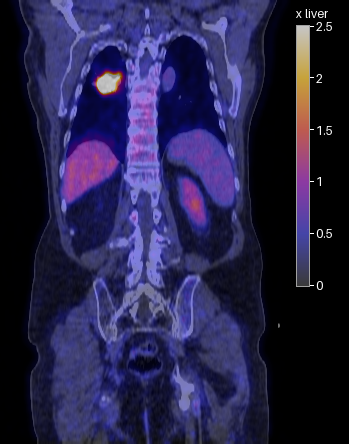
[18F]FDG PET/CT, coronal view; PET fused with CT.
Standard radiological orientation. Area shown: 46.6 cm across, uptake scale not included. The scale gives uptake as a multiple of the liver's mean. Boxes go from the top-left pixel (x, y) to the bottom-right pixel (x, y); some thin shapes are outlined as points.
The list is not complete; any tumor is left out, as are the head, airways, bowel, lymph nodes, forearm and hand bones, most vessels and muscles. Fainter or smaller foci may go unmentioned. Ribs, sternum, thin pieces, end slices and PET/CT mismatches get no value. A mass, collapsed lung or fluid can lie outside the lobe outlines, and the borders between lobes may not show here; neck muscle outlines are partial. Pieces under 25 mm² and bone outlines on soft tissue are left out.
The plane lies in the back part of the trunk.
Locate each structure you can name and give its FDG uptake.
Left kidney, (177, 178) to (204, 224), mean uptake 1.1 times the liver's. Liver, (62, 141) to (117, 202), mean uptake on this slice 1.0 times the whole liver's mean. Left lower lobe (159, 38) to (225, 155): mean uptake 0.3 times the liver's. The right lower lobe is at (67, 47) to (126, 162), mean uptake 0.3 times the liver's. The spleen is at (167, 131) to (234, 205), mean uptake 0.7 times the liver's. Aorta at (162, 69) to (174, 93). Left deep back muscles (151, 9) to (169, 37): mean uptake 0.4 times the liver's. Right deep back muscles, (125, 13) to (143, 43), mean uptake 0.4 times the liver's. Left gluteus maximus, (203, 319) to (242, 374) and (210, 394) to (234, 443), mean uptake 0.2 times the liver's. The right gluteus maximus is at (53, 306) to (116, 443), mean uptake 0.3 times the liver's. Left gluteus medius, (194, 285) to (220, 327), mean uptake 0.3 times the liver's. Right gluteus medius at (85, 288) to (94, 312). Left psoas: outline (163, 197) (166, 197) (171, 209) (178, 246) (175, 246) (170, 234) (170, 225) (166, 218). The right psoas is at (117, 203) to (125, 224). Left ilium, (174, 275) to (199, 337), mean uptake 0.5 times the liver's. Left hip bone: (173, 366) to (193, 409). Right ilium (93, 278) to (116, 340): mean uptake 0.3 times the liver's. Sacrum, (114, 300) to (174, 340), mean uptake 0.2 times the liver's. The left scapula is at outline (221, 16) (225, 16) (226, 19) (224, 31) (225, 55) (230, 65) (236, 66) (240, 78) (236, 115) (230, 115) (229, 112) (232, 105) (233, 91) (232, 81) (229, 80) (227, 74) (222, 38) (219, 37) (216, 30) (208, 30) (207, 27) (204, 27) (204, 25) (214, 25), mean uptake 0.4 times the liver's. Right scapula, outline (52, 0) (71, 0) (71, 12) (74, 21) (77, 27) (85, 31) (86, 34) (89, 31) (98, 31) (101, 25) (107, 25) (105, 30) (96, 34) (96, 37) (80, 37) (72, 47) (70, 68) (61, 84) (62, 102) (66, 109) (64, 115) (59, 115) (61, 84) (70, 62) (70, 50) (76, 34) (68, 24) (62, 9) (56, 8), mean uptake 0.4 times the liver's. The vertebrae (parts of 16 levels) are at (145, 9) to (149, 18) and (144, 25) to (149, 33) and (138, 34) to (166, 49) and (129, 47) to (143, 55) and (149, 47) to (157, 58) and (133, 59) to (156, 83) and (131, 81) to (155, 99) and (130, 97) to (155, 115) and (129, 116) to (156, 130) and (128, 131) to (157, 149) and (127, 147) to (158, 165) and (128, 169) to (160, 187) and (130, 188) to (138, 202) and (144, 188) to (160, 205) and (153, 209) to (160, 221) and (130, 213) to (137, 224) and outline (135, 228) (138, 228) (142, 244) (139, 262) (135, 262) (135, 247) (133, 243) (131, 246) (110, 246) (111, 241) (117, 241) (118, 238) (130, 238) and (150, 231) to (169, 259) and (147, 247) to (165, 284) and (128, 250) to (141, 284) and (171, 260) to (178, 262) and (125, 275) to (130, 287) and (156, 275) to (163, 287) and (128, 285) to (158, 302), mean uptake 0.7 times the liver's. Right ribs at (89, 41) to (127, 55) and (126, 59) to (133, 71) and (81, 66) to (89, 77) and (128, 75) to (132, 87) and (75, 84) to (80, 99) and (70, 106) to (75, 121) and (64, 131) to (69, 146) and (60, 163) to (64, 177) and (62, 200) to (64, 208) and (70, 231) to (72, 234). Left ribs: (170, 31) to (182, 37) and (187, 34) to (206, 49) and (159, 47) to (165, 58) and (207, 63) to (213, 74) and (156, 63) to (160, 74) and (210, 81) to (216, 93) and (214, 100) to (221, 115) and (219, 122) to (225, 130) and (228, 144) to (234, 158) and (235, 178) to (239, 190) and (232, 213) to (235, 221).
Focal uptake in the right lung field, in or next to the right lower lobe, at (96, 72) to (121, 93): peak over 2.5 x liver, where the scale ends.